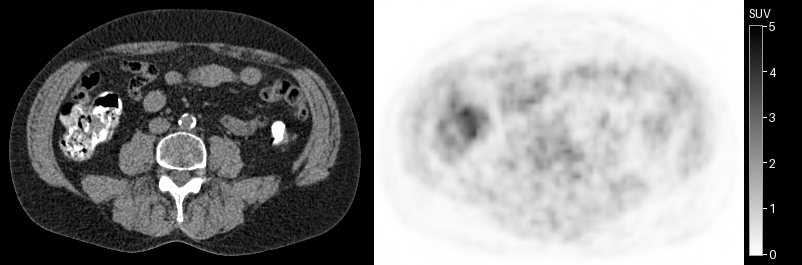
PET/CT with FDG, axial slice; CT on the left, PET in inverted gray scale on the right.
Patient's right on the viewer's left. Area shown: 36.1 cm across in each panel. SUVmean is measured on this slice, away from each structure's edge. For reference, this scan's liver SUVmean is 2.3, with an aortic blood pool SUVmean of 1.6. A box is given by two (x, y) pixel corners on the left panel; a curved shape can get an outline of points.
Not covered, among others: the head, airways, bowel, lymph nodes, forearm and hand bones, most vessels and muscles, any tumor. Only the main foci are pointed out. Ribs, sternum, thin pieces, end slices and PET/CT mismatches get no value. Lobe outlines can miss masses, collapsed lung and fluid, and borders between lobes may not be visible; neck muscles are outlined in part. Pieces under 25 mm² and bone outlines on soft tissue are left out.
The slice passes through the abdomen.
| Structure | Location | Uptake |
|---|---|---|
| aorta | (179, 113)-(195, 128) | - |
| inferior vena cava | (150, 118)-(169, 132) | SUVmean 1.2, below the liver |
| left deep back muscles | (187, 189)-(244, 235) | SUVmean 0.8 |
| right deep back muscles | (114, 187)-(173, 234) | SUVmean 0.7 |
| left psoas | (210, 138)-(239, 175) | SUVmean 0.9 |
| right psoas | (120, 133)-(153, 172) | SUVmean 1.0 |
| vertebra | (156, 132)-(206, 169) and outline (162, 178) (169, 179) (179, 189) (194, 179) (199, 179) (198, 191) (188, 192) (181, 201) (183, 220) (179, 222) (176, 200) (169, 191) (159, 188) | SUVmean 1.7 |